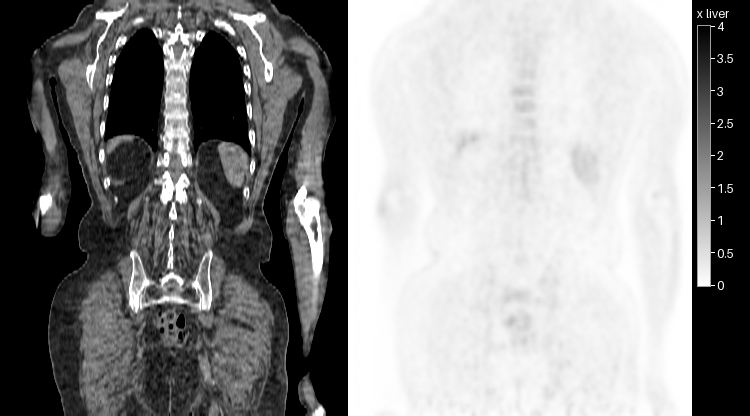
PET/CT with FDG, coronal view; left: CT; right: PET, darker meaning more uptake.
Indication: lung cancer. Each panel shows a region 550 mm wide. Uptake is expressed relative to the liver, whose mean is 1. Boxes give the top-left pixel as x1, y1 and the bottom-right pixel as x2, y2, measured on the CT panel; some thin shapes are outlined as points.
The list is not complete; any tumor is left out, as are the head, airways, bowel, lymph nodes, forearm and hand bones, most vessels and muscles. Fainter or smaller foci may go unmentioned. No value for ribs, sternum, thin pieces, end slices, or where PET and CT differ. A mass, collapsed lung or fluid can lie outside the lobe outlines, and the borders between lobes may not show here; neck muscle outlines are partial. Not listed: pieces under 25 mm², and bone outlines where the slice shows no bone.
The plane lies in the back part of the trunk.
Structures:
Liver: outline 125,134 130,134 131,140 121,140 120,143 115,144 110,152 107,152 111,141 113,141 114,138 124,138
Lower lobe of the left lung: x1=191 y1=34 x2=249 y2=152; about 0.2 x liver
Lower lobe of the right lung: x1=106 y1=47 x2=162 y2=149; about 0.2 x liver
Upper lobe of the right lung: x1=116 y1=28 x2=157 y2=68; about 0.3 x liver
Spleen: x1=219 y1=144 x2=247 y2=187; about 0.6 x liver
Left paraspinal muscles: x1=175 y1=203 x2=212 y2=271 and x1=182 y1=9 x2=202 y2=30; about 0.2 x liver
Right paraspinal muscles: x1=131 y1=203 x2=168 y2=274 and x1=158 y1=6 x2=176 y2=30; about 0.3 x liver
Left gluteus maximus: x1=208 y1=275 x2=270 y2=412; about 0.2 x liver
Right gluteus maximus: x1=81 y1=272 x2=140 y2=415; about 0.2 x liver
Left gluteus medius: x1=211 y1=256 x2=227 y2=293; about 0.2 x liver
Right gluteus medius: x1=118 y1=256 x2=130 y2=281; about 0.2 x liver
Left iliac bone: x1=196 y1=250 x2=212 y2=309; about 0.4 x liver
Right iliac bone: x1=129 y1=250 x2=146 y2=309; about 0.3 x liver
Sacrum: x1=139 y1=272 x2=201 y2=309; about 0.4 x liver
Left humerus: x1=294 y1=188 x2=308 y2=218; about 0.2 x liver
Left scapula: outline 234,13 237,16 264,16 264,21 258,21 254,25 254,30 261,41 262,55 266,62 270,63 272,69 270,80 266,80 265,77 265,66 260,55 259,41 244,21 236,21; about 0.3 x liver
Right scapula: outline 120,9 124,9 124,12 113,19 106,31 104,40 99,44 97,50 98,58 91,87 89,87 87,69 88,66 92,66 95,62 98,41 107,27 107,22 103,21 102,18 97,18 97,13 119,13; about 0.3 x liver
Vertebrae (parts of 15 levels): x1=178 y1=9 x2=180 y2=18 and x1=175 y1=25 x2=182 y2=33 and x1=163 y1=31 x2=177 y2=43 and x1=180 y1=34 x2=194 y2=43 and x1=168 y1=50 x2=187 y2=68 and x1=166 y1=66 x2=186 y2=83 and x1=165 y1=81 x2=185 y2=99 and x1=164 y1=100 x2=188 y2=115 and x1=164 y1=116 x2=188 y2=133 and x1=164 y1=134 x2=188 y2=149 and x1=177 y1=150 x2=186 y2=165 and x1=164 y1=153 x2=168 y2=165 and x1=155 y1=172 x2=173 y2=202 and x1=175 y1=175 x2=188 y2=202 and x1=161 y1=188 x2=164 y2=202 and x1=183 y1=191 x2=187 y2=202 and x1=197 y1=200 x2=200 y2=202 and x1=169 y1=203 x2=176 y2=218 and x1=169 y1=225 x2=173 y2=240 and x1=168 y1=244 x2=172 y2=259 and x1=167 y1=260 x2=172 y2=268; about 0.6 x liver
Right ribs: x1=137 y1=19 x2=143 y2=24 and x1=154 y1=28 x2=161 y2=37 and x1=116 y1=38 x2=124 y2=49 and x1=164 y1=44 x2=168 y2=55 and x1=109 y1=56 x2=115 y2=65 and x1=165 y1=63 x2=166 y2=68 and x1=106 y1=75 x2=111 y2=87 and x1=104 y1=97 x2=107 y2=108 and x1=100 y1=122 x2=103 y2=137 and x1=99 y1=150 x2=103 y2=162 and x1=158 y1=156 x2=162 y2=165 and x1=104 y1=178 x2=108 y2=187
Left ribs: x1=214 y1=22 x2=234 y2=33 and x1=196 y1=31 x2=203 y2=40 and x1=238 y1=47 x2=245 y2=58 and x1=188 y1=47 x2=193 y2=55 and x1=186 y1=63 x2=190 y2=68 and x1=244 y1=66 x2=249 y2=77 and x1=244 y1=84 x2=249 y2=96 and x1=247 y1=103 x2=251 y2=118 and x1=249 y1=131 x2=254 y2=146 and x1=250 y1=160 x2=254 y2=174 and x1=244 y1=188 x2=248 y2=199